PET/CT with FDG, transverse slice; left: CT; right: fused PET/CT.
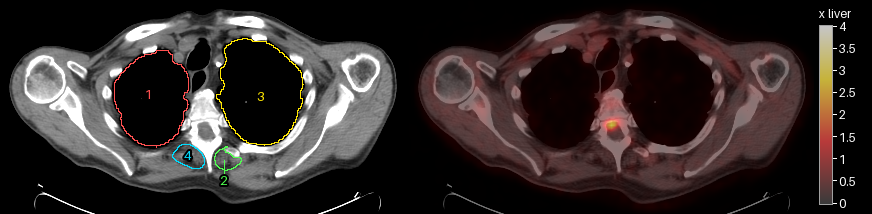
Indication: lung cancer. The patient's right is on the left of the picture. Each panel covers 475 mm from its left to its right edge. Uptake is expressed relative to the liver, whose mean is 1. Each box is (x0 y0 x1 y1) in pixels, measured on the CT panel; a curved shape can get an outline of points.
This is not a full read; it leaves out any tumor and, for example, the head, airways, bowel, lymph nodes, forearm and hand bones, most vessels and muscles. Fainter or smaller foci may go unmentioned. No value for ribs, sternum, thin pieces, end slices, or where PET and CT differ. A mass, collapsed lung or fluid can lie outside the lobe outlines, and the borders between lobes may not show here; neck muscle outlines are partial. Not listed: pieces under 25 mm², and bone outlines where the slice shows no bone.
Chest.
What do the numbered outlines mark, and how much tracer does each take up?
1: right upper lobe, mean uptake 0.1 times the liver's
2: left deep back muscles, mean uptake 0.3 times the liver's
3: left upper lobe, mean uptake 0.1 times the liver's
4: right deep back muscles, mean uptake 0.3 times the liver's
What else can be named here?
Left clavicle: (229 16 263 27)
Right clavicle: (126 24 165 41)
Left humerus: (342 53 379 92); mean uptake 0.2 times the liver's
Right humerus: (24 56 65 103); mean uptake 0.1 times the liver's
Left scapula: outline 340,85 353,95 342,117 325,130 316,147 298,164 297,169 277,176 277,171 289,168 317,142 330,108 338,101
Right scapula: outline 66,86 81,101 86,128 95,139 126,162 130,174 113,153 95,143 63,110 50,107 and (68 62 84 76); mean uptake 0.5 times the liver's
Vertebrae (parts of four levels): (201 90 211 94) and (190 95 218 119) and outline 201,118 216,120 219,130 220,142 211,153 210,170 204,153 186,136 192,128 192,122 and (226 148 238 156); mean uptake 0.7 times the liver's
Right ribs: (143 46 155 53) and (110 68 120 77) and (103 87 110 99) and (105 114 120 136) and (183 118 190 127)
Left ribs: (252 34 265 40) and (290 55 302 65) and (303 71 311 83) and (305 90 314 107) and (219 115 225 125) and outline 302,119 304,123 298,134 276,152 242,152 238,149 240,144 259,147 275,145 284,140
Focal uptake in the chest, near the midline, next to the spine, at (197 121 208 129): peak uptake 3.0 times the liver's mean. At the edge of a vertebra, degenerative change or muscle can take up FDG; infection, inflammation or a tumor can look the same.